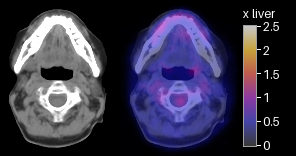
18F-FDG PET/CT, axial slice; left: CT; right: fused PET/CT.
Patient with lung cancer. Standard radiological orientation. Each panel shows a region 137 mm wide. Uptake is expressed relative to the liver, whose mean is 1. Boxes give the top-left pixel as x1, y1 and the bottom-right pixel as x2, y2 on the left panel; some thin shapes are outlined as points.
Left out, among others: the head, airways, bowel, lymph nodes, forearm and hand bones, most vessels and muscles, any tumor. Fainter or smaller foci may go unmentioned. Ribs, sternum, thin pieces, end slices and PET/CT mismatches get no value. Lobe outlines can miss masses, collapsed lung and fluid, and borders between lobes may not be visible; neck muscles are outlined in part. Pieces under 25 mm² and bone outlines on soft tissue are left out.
Level of the upper cervical spine.
Structures:
Cervical vertebra: x1=38 y1=81 x2=79 y2=121